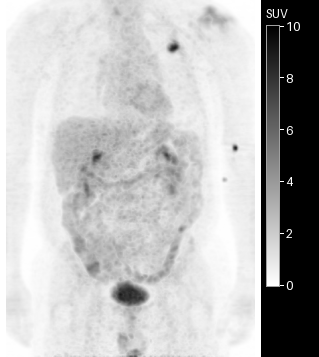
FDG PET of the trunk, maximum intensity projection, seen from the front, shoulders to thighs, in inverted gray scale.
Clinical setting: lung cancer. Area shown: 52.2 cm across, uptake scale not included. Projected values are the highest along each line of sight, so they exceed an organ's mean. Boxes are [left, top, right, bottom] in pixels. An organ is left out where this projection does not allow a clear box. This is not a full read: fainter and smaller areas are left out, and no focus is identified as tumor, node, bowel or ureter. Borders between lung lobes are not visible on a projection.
Heart [100, 71, 176, 131]: peak SUV 3.7 in this picture. Liver [49, 116, 155, 197]: projected value about SUV 2.6. Left kidney [148, 142, 188, 204]: peak SUV 7.5 in this picture. The right kidney is at [69, 146, 112, 206], peak SUV 8.0 in this picture. The urinary bladder is at [109, 280, 149, 311], peak SUV 9.0 in this picture.
There is a focus of increased uptake in the left lung field, in or next to the left upper lobe (peak SUV 8.7 in this picture), at [166, 40, 180, 53]. Focal uptake in the left arm or shoulder, at [232, 145, 237, 152]: peak SUV 8.4 in this picture. A focus of increased uptake lies in the region below the hip bones, near the midline, at [126, 349, 138, 356]; peak SUV 6.3 in this picture. There is a focus of increased uptake at the level of the lower neck or upper chest, 17 cm left of the midline (peak SUV 3.9 in this picture), at [205, 7, 213, 16]. Focal uptake over the right thyroid lobe, at [114, 9, 119, 14]: peak SUV 3.5 in this picture. There is a focus of increased uptake in the left arm or shoulder (peak SUV 3.5 in this picture), at [202, 16, 211, 23].
Further areas of uptake project over the abdomen or pelvis at [86, 260, 99, 273] and [75, 238, 83, 246]; highest among them: peak SUV 5.3 in this picture.